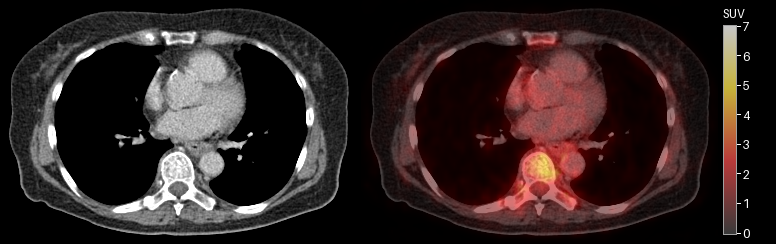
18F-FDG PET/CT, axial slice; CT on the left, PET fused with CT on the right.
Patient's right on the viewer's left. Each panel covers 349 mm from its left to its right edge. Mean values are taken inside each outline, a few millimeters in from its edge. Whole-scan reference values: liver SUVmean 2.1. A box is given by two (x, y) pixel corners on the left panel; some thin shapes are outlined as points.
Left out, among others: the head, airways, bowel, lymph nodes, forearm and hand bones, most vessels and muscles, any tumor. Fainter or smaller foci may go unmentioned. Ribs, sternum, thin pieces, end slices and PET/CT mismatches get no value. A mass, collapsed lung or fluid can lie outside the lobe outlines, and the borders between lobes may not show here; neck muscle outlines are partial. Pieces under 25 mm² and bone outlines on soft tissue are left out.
The slice passes through the chest.
Left lower lobe, (210, 98)-(305, 205), SUVmean 0.4, well below the liver. Right lower lobe, (56, 116)-(171, 203), SUVmean 0.4, well below the liver. The right middle lobe is at (55, 44)-(160, 128), SUVmean 0.3, well below the liver. Left upper lobe (235, 44)-(302, 129): SUVmean 0.3, well below the liver. Right upper lobe: (124, 44)-(152, 51). Myocardium, (204, 76)-(246, 122), SUVmean 1.1, below the liver. Left atrium (158, 101)-(222, 139): SUVmean 1.5, below the liver. The right atrium is at (143, 67)-(163, 109), SUVmean 1.7, below the liver. Left ventricle: (200, 89)-(222, 114). Right ventricle (184, 50)-(228, 80): SUVmean 1.1, below the liver. Aorta, (166, 72)-(199, 106) and (200, 152)-(223, 175), SUVmean 1.7, below the liver. Left deep back muscles, (183, 204)-(225, 222), SUVmean 0.7. Right deep back muscles (137, 204)-(174, 222): SUVmean 1.1. The sternum is at (165, 33)-(194, 43). Vertebrae (parts of two levels), (149, 152)-(212, 209) and (175, 203)-(182, 212), SUVmean 3.5. Right ribs: (76, 49)-(94, 60) and (52, 84)-(62, 100) and (49, 126)-(55, 148) and (61, 169)-(79, 195) and (115, 194)-(153, 211). Left ribs: (258, 43)-(277, 55) and (295, 73)-(305, 88) and (306, 109)-(313, 125) and (295, 149)-(305, 172) and (209, 198)-(214, 205) and (235, 204)-(265, 212).